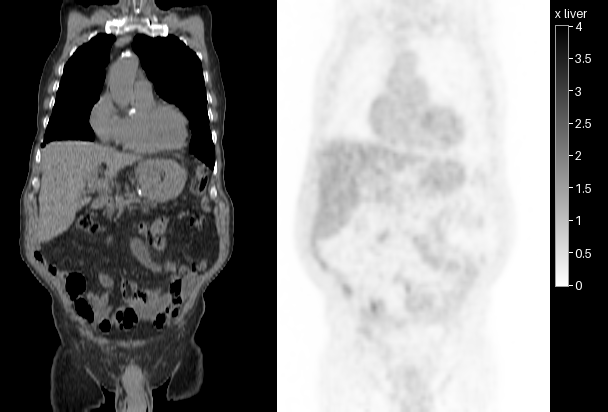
18F-FDG PET/CT, coronal slice; CT on the left, PET in inverted gray scale on the right.
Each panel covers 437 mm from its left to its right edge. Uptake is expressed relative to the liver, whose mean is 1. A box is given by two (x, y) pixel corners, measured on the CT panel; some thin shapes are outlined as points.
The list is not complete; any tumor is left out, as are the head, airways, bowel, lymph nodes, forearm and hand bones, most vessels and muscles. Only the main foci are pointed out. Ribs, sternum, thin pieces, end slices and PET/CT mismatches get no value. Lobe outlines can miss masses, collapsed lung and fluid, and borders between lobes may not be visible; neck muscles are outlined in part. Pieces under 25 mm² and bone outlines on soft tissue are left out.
The plane lies in the front part of the trunk.
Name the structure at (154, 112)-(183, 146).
Left ventricle, mean uptake 0.8 times the liver's.
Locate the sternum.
At (116, 19)-(154, 33).
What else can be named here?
Myocardium: (142, 106)-(189, 152); mean uptake 0.9 times the liver's
Right middle lobe: (43, 87)-(99, 143); mean uptake 0.2 times the liver's
Right ventricle: (121, 100)-(158, 152); mean uptake 0.7 times the liver's
Left ribs: (181, 37)-(185, 43) and (197, 53)-(201, 58) and (203, 72)-(207, 80) and (206, 94)-(211, 102) and (208, 109)-(212, 121) and (212, 131)-(216, 143) and (214, 162)-(216, 174) and (212, 187)-(216, 196)
Stomach: (136, 159)-(186, 202); mean uptake 0.8 times the liver's
Pulmonary artery: (134, 81)-(152, 99); mean uptake 0.7 times the liver's
Left lower lobe: (198, 153)-(214, 168)
Pancreas: (108, 194)-(128, 214) and (141, 197)-(154, 208); mean uptake 0.6 times the liver's
Right ribs: (89, 31)-(96, 40) and (70, 47)-(74, 55) and (59, 66)-(63, 74) and (53, 81)-(58, 90) and (50, 100)-(54, 108) and (44, 119)-(48, 127) and (37, 150)-(39, 161) and (32, 178)-(35, 183)
Aorta: (110, 53)-(137, 108); mean uptake 0.7 times the liver's
Right upper lobe: (59, 34)-(115, 93); mean uptake 0.2 times the liver's
Liver: (39, 140)-(141, 239); mean uptake on this slice 1.0 times the whole liver's mean
Left upper lobe: (133, 34)-(214, 155); mean uptake 0.1 times the liver's
Right atrium: (89, 94)-(122, 146); mean uptake 0.8 times the liver's
Portal and splenic vein: (86, 172)-(109, 189) and (124, 197)-(139, 205); mean uptake 0.8 times the liver's